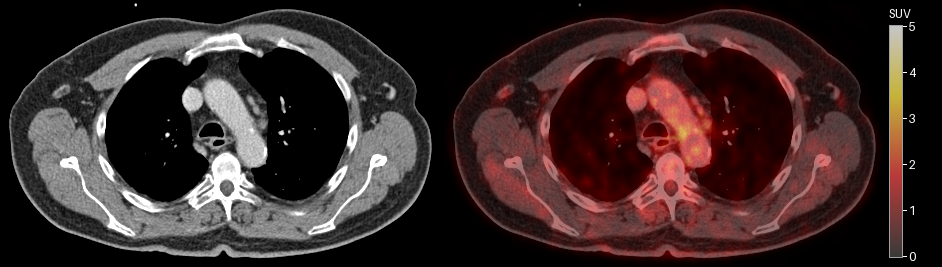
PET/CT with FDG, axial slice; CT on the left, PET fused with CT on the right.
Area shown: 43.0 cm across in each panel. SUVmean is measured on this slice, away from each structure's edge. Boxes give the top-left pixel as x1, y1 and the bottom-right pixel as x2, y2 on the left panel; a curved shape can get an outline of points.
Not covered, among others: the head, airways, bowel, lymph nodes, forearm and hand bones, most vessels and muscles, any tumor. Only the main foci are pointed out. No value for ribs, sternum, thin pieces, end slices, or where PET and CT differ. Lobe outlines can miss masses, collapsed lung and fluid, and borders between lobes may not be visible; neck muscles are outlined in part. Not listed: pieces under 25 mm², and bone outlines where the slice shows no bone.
The slice passes through the chest.
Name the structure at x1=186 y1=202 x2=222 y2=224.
Right deep back muscles, SUVmean about 1.3.
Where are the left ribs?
At x1=278 y1=39 x2=305 y2=53 and x1=335 y1=73 x2=349 y2=100 and x1=347 y1=127 x2=356 y2=152 and x1=329 y1=167 x2=346 y2=192 and x1=242 y1=175 x2=252 y2=188.
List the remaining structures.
Left deep back muscles: x1=233 y1=202 x2=266 y2=224; SUVmean about 0.8
Left upper lobe: x1=241 y1=48 x2=346 y2=172; SUVmean about 0.5
Vertebrae (parts of two levels): x1=212 y1=153 x2=239 y2=173 and outline 236,167 239,167 239,186 257,196 259,204 237,197 227,198 235,190 235,185 224,178 219,190 225,198 216,197 202,206 193,206 196,199 215,186 215,174 234,171 and x1=221 y1=198 x2=231 y2=218
Right scapula: outline 72,156 77,160 89,193 133,234 109,226 107,214 85,192 79,174 73,168 61,165 63,159
Left lower lobe: x1=252 y1=154 x2=331 y2=200; SUVmean about 0.6
Right lower lobe: x1=135 y1=158 x2=206 y2=201; SUVmean about 0.7
Left scapula: outline 376,154 384,156 385,162 371,170 367,185 343,206 334,218 334,226 310,233 314,226 329,221 341,206 360,190 367,178 370,160
Aorta: x1=206 y1=79 x2=266 y2=167; SUVmean about 1.8
Right ribs: x1=126 y1=59 x2=148 y2=81 and x1=98 y1=114 x2=105 y2=135 and x1=99 y1=156 x2=114 y2=181 and x1=184 y1=175 x2=211 y2=204 and x1=124 y1=191 x2=163 y2=210
Right upper lobe: x1=106 y1=59 x2=203 y2=187; SUVmean about 0.5
Sternum: x1=190 y1=34 x2=248 y2=58